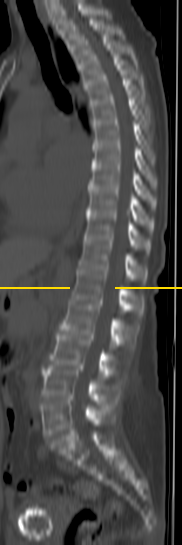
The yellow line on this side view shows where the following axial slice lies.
The line crosses the L1 vertebral body.
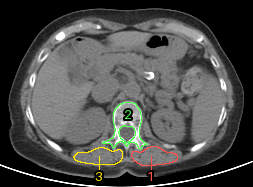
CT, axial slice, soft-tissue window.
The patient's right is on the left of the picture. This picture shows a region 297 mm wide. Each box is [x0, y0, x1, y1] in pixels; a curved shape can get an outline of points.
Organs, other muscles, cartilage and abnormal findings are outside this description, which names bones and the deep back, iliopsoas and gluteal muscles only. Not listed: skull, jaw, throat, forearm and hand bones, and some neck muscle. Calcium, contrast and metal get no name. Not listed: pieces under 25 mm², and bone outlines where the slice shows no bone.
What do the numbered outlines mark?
1: left deep back muscles
2: L1 vertebra
3: right deep back muscles
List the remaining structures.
Left 8th rib: [211, 57, 218, 66]
Left 9th rib: [220, 79, 226, 89]
Left 10th rib: [219, 107, 225, 123]
Left 11th rib: [192, 142, 204, 150]
Right 7th rib: [56, 33, 63, 39]
Right 8th rib: [38, 50, 46, 61]
Right 9th rib: [30, 74, 34, 86]
Right 10th rib: [26, 107, 33, 123]
Right 11th rib: [48, 140, 59, 150]
Right psoas: [104, 122, 109, 132]